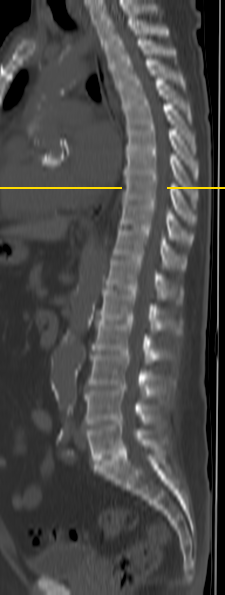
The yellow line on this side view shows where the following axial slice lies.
The line crosses the T9 vertebral body.
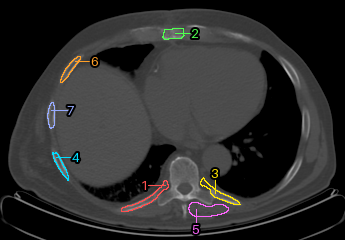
Axial CT, bone window.
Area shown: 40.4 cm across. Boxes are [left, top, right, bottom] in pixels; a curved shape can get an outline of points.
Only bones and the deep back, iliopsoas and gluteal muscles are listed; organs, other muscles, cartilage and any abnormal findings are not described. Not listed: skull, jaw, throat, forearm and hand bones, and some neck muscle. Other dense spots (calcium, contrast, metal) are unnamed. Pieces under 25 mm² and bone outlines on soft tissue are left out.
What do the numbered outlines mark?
1: right rib 9
2: sternum
3: left rib 9
4: right rib 8
5: left paraspinal muscles
6: right rib 6
7: right rib 7
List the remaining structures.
Part of T8: [182, 204, 185, 215]
T9: [157, 157, 212, 205]
Left rib 6: outline 282,59 284,59 295,71 300,84 299,88 296,88 282,65
Left rib 7: [302, 110, 309, 138]
Left rib 8: [277, 159, 301, 191]
Right paraspinal muscles: [144, 201, 180, 216]